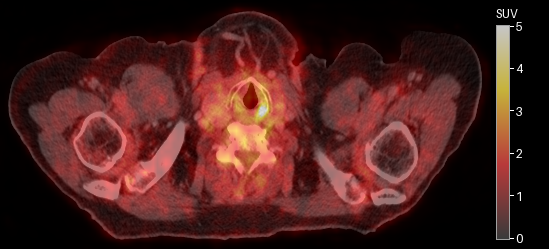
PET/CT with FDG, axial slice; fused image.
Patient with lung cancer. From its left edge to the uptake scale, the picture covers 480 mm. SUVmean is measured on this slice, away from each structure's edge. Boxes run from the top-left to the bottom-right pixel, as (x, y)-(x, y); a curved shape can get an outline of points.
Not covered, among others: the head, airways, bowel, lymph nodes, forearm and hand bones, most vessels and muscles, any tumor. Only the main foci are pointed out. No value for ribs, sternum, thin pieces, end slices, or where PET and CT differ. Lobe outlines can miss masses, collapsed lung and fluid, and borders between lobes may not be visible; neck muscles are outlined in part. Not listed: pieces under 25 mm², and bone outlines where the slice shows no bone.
Level of the middle cervical spine.
[{"structure": "left thyroid lobe", "location": "(268, 97)-(285, 123)", "uptake": "SUVmean 2.2"}, {"structure": "left deep back muscles (part)", "location": "(250, 166)-(276, 197)", "uptake": "SUVmean 1.8"}, {"structure": "right deep back muscles (part)", "location": "(205, 164)-(233, 195)", "uptake": "SUVmean 1.6"}, {"structure": "left clavicle", "location": "outline (318, 148) (338, 171) (351, 175) (358, 182) (363, 192) (359, 202) (349, 202) (338, 194) (316, 157)", "uptake": "SUVmean 1.2"}, {"structure": "right clavicle", "location": "outline (181, 120) (185, 123) (183, 138) (169, 167) (143, 191) (130, 189) (126, 175) (138, 163) (150, 161)", "uptake": "SUVmean 1.4"}, {"structure": "left humerus", "location": "(365, 121)-(417, 183)", "uptake": "SUVmean 0.7"}, {"structure": "right humerus", "location": "(74, 111)-(126, 172)", "uptake": "SUVmean 1.0"}, {"structure": "left scapula", "location": "(371, 186)-(404, 205)", "uptake": "SUVmean 0.7"}, {"structure": "right scapula", "location": "(86, 179)-(119, 199)", "uptake": "SUVmean 1.2"}, {"structure": "cervical vertebrae (parts of two levels)", "location": "(234, 123)-(260, 131) and (214, 124)-(280, 172)", "uptake": "SUVmean 2.6"}]
There is a focus of increased uptake in the middle of the neck, left of the midline, next to the left thyroid lobe (peak above SUV 5, the top of the scale), at (257, 104)-(267, 117).